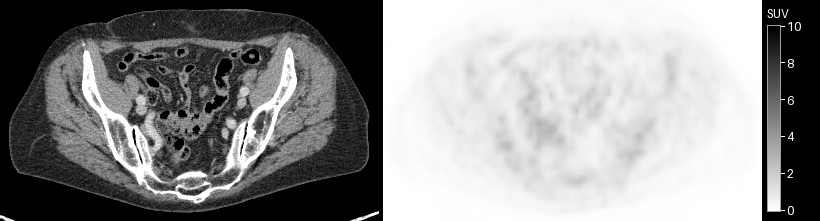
18F-FDG PET/CT, axial slice; CT on the left, PET in inverted gray scale on the right.
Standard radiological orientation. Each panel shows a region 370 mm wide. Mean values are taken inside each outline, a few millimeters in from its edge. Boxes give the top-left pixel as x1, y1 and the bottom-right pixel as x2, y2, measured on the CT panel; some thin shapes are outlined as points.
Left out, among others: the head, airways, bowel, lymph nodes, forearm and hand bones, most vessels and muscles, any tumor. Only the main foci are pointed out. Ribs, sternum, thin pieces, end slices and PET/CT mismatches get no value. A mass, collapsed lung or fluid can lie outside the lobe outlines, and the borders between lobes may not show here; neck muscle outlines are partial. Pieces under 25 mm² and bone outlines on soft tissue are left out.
Pelvic level.
Structures:
Left iliac artery: x1=240 y1=85 x2=248 y2=95
Right iliac artery: x1=137 y1=95 x2=145 y2=103
Left iliac vein: x1=237 y1=96 x2=246 y2=107
Right iliac vein: x1=137 y1=104 x2=146 y2=114
Left gluteus maximus: outline 320,124 331,127 331,134 322,146 251,183 243,183 246,176 286,142; SUVmean 0.5
Right gluteus maximus: outline 53,128 62,128 82,139 121,172 136,179 151,195 138,194 107,180 67,157 53,141; SUVmean 0.6
Left gluteus medius: x1=278 y1=51 x2=333 y2=137; SUVmean 0.8
Right gluteus medius: outline 58,59 66,61 63,83 69,100 102,131 103,146 50,117 46,100 47,73; SUVmean 0.8
Left gluteus minimus: x1=283 y1=48 x2=311 y2=110; SUVmean 0.7
Right gluteus minimus: outline 73,53 77,53 80,59 80,89 99,118 97,121 76,103 70,90 66,65; SUVmean 0.6
Left iliopsoas: x1=243 y1=39 x2=286 y2=106; SUVmean 0.9
Right iliopsoas: x1=93 y1=53 x2=137 y2=114; SUVmean 0.8
Left ilium: outline 287,48 293,53 296,84 280,107 262,152 244,166 241,150 247,121 277,89; SUVmean 1.6
Right ilium: outline 84,51 88,51 91,59 100,97 132,127 132,140 142,164 139,177 115,158 103,119 84,95; SUVmean 1.5
Sacrum: outline 240,125 243,125 239,150 243,171 239,180 228,189 217,187 203,200 193,201 172,192 153,192 141,180 143,159 138,149 137,130 145,138 152,174 160,181 171,182 184,173 203,173 209,178 220,175 229,163 227,158 233,136; SUVmean 1.2